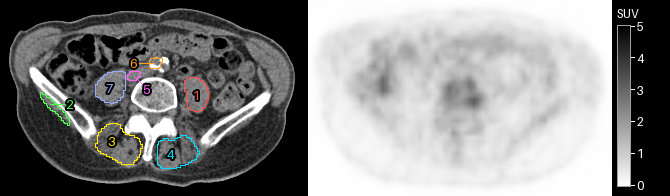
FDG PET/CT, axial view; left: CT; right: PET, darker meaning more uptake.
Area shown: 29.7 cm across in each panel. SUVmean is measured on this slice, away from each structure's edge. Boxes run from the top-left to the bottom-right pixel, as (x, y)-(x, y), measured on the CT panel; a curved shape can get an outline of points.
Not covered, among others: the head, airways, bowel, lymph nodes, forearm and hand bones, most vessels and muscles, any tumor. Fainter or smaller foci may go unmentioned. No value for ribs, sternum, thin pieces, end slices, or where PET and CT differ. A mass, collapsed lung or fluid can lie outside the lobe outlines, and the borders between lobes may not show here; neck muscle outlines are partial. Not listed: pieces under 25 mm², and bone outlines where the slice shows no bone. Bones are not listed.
Lower abdomen, at the iliac crests.
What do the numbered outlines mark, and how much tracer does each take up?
1: left psoas muscle, mean SUV 0.9
2: right gluteus medius
3: right paraspinal muscles, mean SUV 0.6
4: left paraspinal muscles, mean SUV 0.6
5: right iliac vein
6: right common iliac artery
7: right psoas muscle, mean SUV 0.8
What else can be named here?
Left common iliac artery: (160, 60)-(168, 71)